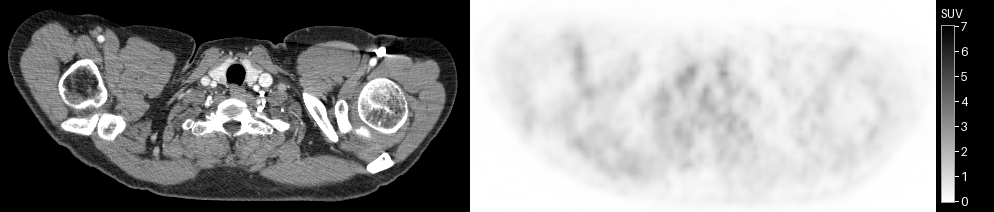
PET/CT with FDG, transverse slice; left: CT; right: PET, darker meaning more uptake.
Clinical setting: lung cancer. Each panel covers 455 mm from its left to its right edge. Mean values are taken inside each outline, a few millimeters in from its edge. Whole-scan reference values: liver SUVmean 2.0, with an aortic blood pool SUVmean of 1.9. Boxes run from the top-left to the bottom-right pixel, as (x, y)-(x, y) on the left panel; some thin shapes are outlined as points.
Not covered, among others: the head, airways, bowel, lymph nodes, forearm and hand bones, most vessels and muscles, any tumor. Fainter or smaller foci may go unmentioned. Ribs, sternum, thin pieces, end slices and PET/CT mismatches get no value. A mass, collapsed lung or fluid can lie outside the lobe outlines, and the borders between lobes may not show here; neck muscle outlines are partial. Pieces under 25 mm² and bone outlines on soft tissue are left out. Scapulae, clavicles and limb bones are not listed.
Level of the lower cervical spine.
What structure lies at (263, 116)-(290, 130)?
Left rib.
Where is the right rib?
At (181, 120)-(193, 128).
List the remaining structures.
Vertebrae (parts of two levels): (220, 100)-(233, 106) and (192, 109)-(271, 134); SUVmean about 1.5
Right deep back muscles (part): (189, 135)-(225, 162); SUVmean about 1.3
Left deep back muscles (part): (238, 135)-(271, 167); SUVmean about 1.2